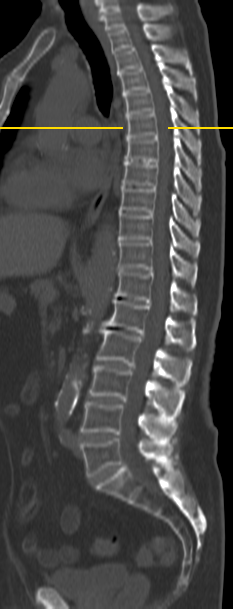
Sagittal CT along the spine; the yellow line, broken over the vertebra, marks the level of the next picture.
Level: T6.
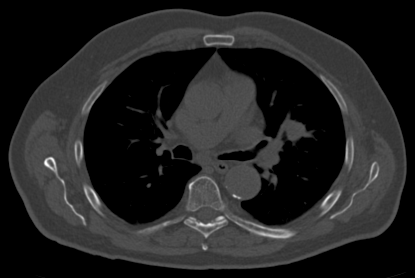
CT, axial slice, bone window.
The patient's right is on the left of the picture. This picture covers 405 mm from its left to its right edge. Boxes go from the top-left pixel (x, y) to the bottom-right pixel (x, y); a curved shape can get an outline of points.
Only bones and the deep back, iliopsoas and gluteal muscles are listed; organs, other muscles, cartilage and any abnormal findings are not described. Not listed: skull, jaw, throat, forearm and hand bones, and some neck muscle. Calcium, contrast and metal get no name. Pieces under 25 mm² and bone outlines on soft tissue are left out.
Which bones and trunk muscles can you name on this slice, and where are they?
Structures:
- Part of T5: (202, 243) to (206, 249)
- T6 vertebra: (187, 176) to (221, 210) and (184, 219) to (228, 236)
- Part of T7: (216, 216) to (223, 219)
- Left 4th rib: (321, 76) to (346, 112)
- Left 5th rib: (346, 139) to (352, 170)
- Left 6th rib: (319, 191) to (340, 216)
- Left 7th rib: outline (226, 208) (234, 215) (261, 227) (294, 233) (284, 238) (252, 233) (229, 219) (225, 214)
- Right 4th rib: (81, 82) to (106, 115)
- Right 5th rib: (75, 140) to (81, 165)
- Right 6th rib: (84, 185) to (103, 216)
- Right 7th rib: (147, 216) to (183, 233)
- Sternum: (203, 34) to (234, 45)
- Left scapula: (331, 162) to (379, 217)
- Right scapula: outline (47, 157) (54, 159) (57, 173) (64, 182) (66, 198) (75, 211) (83, 217) (84, 223) (64, 200) (64, 189) (61, 182) (44, 165) (44, 160)
- Left deep back muscles: (212, 228) to (252, 250)
- Right deep back muscles: (162, 228) to (200, 247)